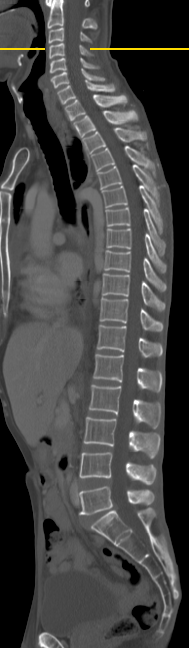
Sagittal CT along the spine; the yellow line, broken over the vertebra, marks the level of the next picture.
Level: C4.
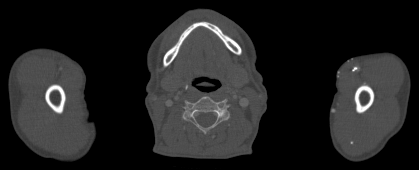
Transverse CT slice, bone window.
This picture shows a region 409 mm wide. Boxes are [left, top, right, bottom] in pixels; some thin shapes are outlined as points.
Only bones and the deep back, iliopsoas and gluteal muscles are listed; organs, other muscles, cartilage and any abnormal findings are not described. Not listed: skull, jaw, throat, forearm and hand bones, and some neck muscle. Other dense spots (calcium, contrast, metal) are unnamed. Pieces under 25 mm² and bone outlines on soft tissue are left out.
[{"structure": "C4 vertebra", "location": "[183, 97, 228, 133]"}, {"structure": "left humerus", "location": "[354, 83, 374, 114]"}, {"structure": "right humerus", "location": "[45, 84, 66, 114]"}]